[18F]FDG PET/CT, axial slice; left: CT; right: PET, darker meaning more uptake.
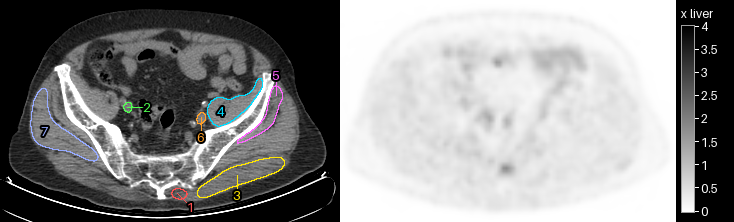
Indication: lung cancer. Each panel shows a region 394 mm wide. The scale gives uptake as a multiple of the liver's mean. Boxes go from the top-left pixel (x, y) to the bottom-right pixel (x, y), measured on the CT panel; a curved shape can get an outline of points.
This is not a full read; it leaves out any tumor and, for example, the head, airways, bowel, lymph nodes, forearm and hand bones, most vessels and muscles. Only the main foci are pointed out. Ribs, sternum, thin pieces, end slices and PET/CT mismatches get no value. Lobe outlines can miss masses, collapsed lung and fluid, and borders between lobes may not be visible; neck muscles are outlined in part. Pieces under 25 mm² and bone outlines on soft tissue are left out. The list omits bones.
The slice passes through the pelvis.
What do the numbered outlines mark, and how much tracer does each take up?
1: left deep back muscles
2: right iliac vein
3: left gluteus maximus, mean uptake 0.3 times the liver's
4: left iliopsoas, mean uptake 0.4 times the liver's
5: left gluteus minimus, mean uptake 0.4 times the liver's
6: left iliac vein
7: right gluteus medius, mean uptake 0.4 times the liver's
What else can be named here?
Left iliac artery: (202, 101) to (207, 106)
Right iliac artery: (120, 97) to (125, 104)
Right deep back muscles: (133, 184) to (152, 196)
Right gluteus maximus: outline (51, 152) (64, 154) (115, 179) (125, 189) (125, 195) (110, 194) (61, 173) (47, 158); mean uptake 0.4 times the liver's
Left gluteus medius: outline (285, 99) (293, 105) (296, 117) (295, 136) (290, 146) (283, 150) (223, 163) (243, 143) (277, 123); mean uptake 0.4 times the liver's
Right gluteus minimus: outline (53, 79) (58, 86) (64, 111) (85, 133) (86, 139) (60, 123) (52, 112) (49, 84); mean uptake 0.5 times the liver's
Right iliopsoas: (73, 77) to (117, 119); mean uptake 0.4 times the liver's